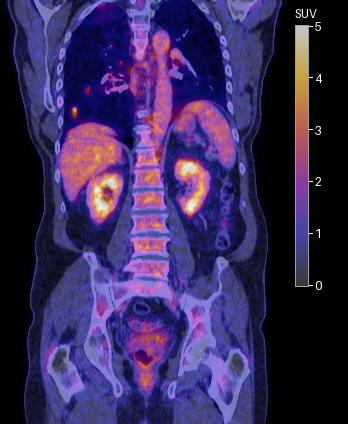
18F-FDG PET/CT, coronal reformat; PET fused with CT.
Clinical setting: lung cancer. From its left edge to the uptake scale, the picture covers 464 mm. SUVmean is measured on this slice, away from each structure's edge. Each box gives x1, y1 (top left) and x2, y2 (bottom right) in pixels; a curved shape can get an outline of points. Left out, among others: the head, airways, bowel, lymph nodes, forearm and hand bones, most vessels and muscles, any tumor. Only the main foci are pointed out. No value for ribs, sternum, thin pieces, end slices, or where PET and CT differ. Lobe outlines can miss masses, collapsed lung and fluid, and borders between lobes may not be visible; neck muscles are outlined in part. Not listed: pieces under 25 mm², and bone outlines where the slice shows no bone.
The plane lies in the back part of the trunk.
The right adrenal gland is at x1=114 y1=159 x2=123 y2=164. Urinary bladder: x1=153 y1=334 x2=157 y2=337. Left kidney x1=175 y1=159 x2=210 y2=213: SUVmean 3.7. Right kidney, x1=85 y1=173 x2=122 y2=222, SUVmean 3.7. Liver x1=60 y1=124 x2=121 y2=200: SUVmean 2.7. The left lower lobe is at x1=171 y1=53 x2=226 y2=121, SUVmean 0.9. Right lower lobe, x1=60 y1=51 x2=134 y2=147 and x1=115 y1=83 x2=122 y2=85, SUVmean 0.8. Left upper lobe, x1=155 y1=0 x2=219 y2=59, SUVmean 0.6. Right upper lobe, x1=65 y1=4 x2=128 y2=74, SUVmean 0.8. The spleen is at x1=185 y1=101 x2=235 y2=168 and x1=205 y1=150 x2=215 y2=160, SUVmean 2.3. Stomach x1=173 y1=113 x2=194 y2=134: SUVmean 2.2. Aorta, x1=152 y1=30 x2=171 y2=149, SUVmean 2.3. The portal and splenic vein is at x1=201 y1=143 x2=205 y2=147 and x1=208 y1=146 x2=211 y2=149. Pulmonary artery at x1=169 y1=49 x2=181 y2=57. Right gluteus maximus: x1=45 y1=313 x2=50 y2=325. Left gluteus medius, x1=222 y1=268 x2=246 y2=344, SUVmean 0.7. The right gluteus medius is at x1=49 y1=257 x2=86 y2=348, SUVmean 0.7. Left gluteus minimus, x1=209 y1=304 x2=228 y2=346, SUVmean 0.9. The right gluteus minimus is at outline 87,304 89,306 89,318 83,339 76,344 70,344 76,332 84,324 84,310. Left psoas, x1=166 y1=199 x2=193 y2=279, SUVmean 0.7. Left iliacus x1=192 y1=274 x2=217 y2=297: SUVmean 0.6. Right psoas, x1=108 y1=193 x2=130 y2=264, SUVmean 0.7. Right iliacus at x1=100 y1=274 x2=103 y2=279. Left ilium and acetabulum, outline 218,257 226,259 227,265 224,268 224,277 221,281 221,292 213,298 208,311 210,333 215,342 213,346 206,346 195,353 194,355 198,362 195,369 184,370 181,374 178,374 181,351 189,329 189,321 184,309 186,298 189,296 195,300 205,300 218,290, SUVmean 1.3. Left inferior pubic (ischiopubic) ramus and ischium at x1=167 y1=381 x2=175 y2=399. Right ilium, acetabulum and ischium outline 84,251 91,251 94,255 95,280 100,285 102,283 107,283 108,285 109,283 108,292 113,309 107,315 104,325 110,345 111,370 114,378 121,385 119,397 115,395 115,388 111,381 91,363 84,352 84,341 89,329 94,303 89,266 82,254: SUVmean 1.3. Sacrum, x1=110 y1=278 x2=170 y2=307, SUVmean 1.7. Left femur, x1=192 y1=343 x2=248 y2=423, SUVmean 0.9. The right femur is at x1=47 y1=345 x2=83 y2=400, SUVmean 0.8. Left humerus, x1=233 y1=0 x2=256 y2=10, SUVmean 0.8. The left scapula is at x1=226 y1=0 x2=246 y2=20 and x1=212 y1=0 x2=216 y2=1, SUVmean 0.6. Right scapula, outline 34,0 38,0 39,3 40,4 42,4 43,6 45,6 46,8 55,8 56,6 59,6 57,10 55,10 53,14 51,15 50,18 48,19 48,22 45,26 45,37 46,38 46,42 47,43 47,52 45,56 45,63 46,64 46,67 47,68 47,72 48,73 48,91 50,94 50,97 52,99 52,104 53,105 53,112 50,112 50,111 48,110 47,108 46,108 44,104 44,101 43,100 43,96 44,95 44,88 45,87 45,83 46,82 46,71 45,70 45,53 46,52 46,39 45,38 45,34 44,33 44,28 45,27 45,24 40,14 40,11 38,10 37,8 37,6 35,5 34,3, SUVmean 0.7. Vertebrae (parts of 12 levels) x1=129 y1=0 x2=134 y2=3 and x1=143 y1=0 x2=150 y2=12 and x1=132 y1=9 x2=136 y2=10 and x1=131 y1=11 x2=149 y2=27 and x1=132 y1=28 x2=148 y2=40 and x1=133 y1=41 x2=146 y2=55 and x1=139 y1=126 x2=146 y2=128 and x1=138 y1=131 x2=151 y2=145 and x1=136 y1=150 x2=157 y2=166 and x1=133 y1=169 x2=161 y2=187 and x1=132 y1=191 x2=165 y2=209 and x1=131 y1=214 x2=167 y2=232 and x1=131 y1=236 x2=169 y2=256 and x1=124 y1=259 x2=167 y2=279: SUVmean 2.3. Right ribs: x1=106 y1=0 x2=114 y2=1 and x1=79 y1=6 x2=94 y2=20 and x1=126 y1=8 x2=130 y2=16 and x1=63 y1=34 x2=69 y2=42 and x1=59 y1=49 x2=64 y2=59 and x1=57 y1=64 x2=62 y2=74 and x1=56 y1=81 x2=61 y2=91 and x1=57 y1=98 x2=62 y2=108 and x1=58 y1=116 x2=62 y2=128 and x1=54 y1=141 x2=58 y2=155 and x1=54 y1=171 x2=58 y2=183 and x1=61 y1=203 x2=64 y2=209. Left ribs at x1=154 y1=0 x2=158 y2=1 and x1=199 y1=4 x2=207 y2=12 and x1=214 y1=23 x2=219 y2=31 and x1=220 y1=36 x2=226 y2=46 and x1=223 y1=51 x2=227 y2=61 and x1=225 y1=66 x2=230 y2=76 and x1=227 y1=83 x2=231 y2=93 and x1=227 y1=101 x2=232 y2=113 and x1=233 y1=129 x2=238 y2=142 and x1=239 y1=163 x2=243 y2=173.
Increased uptake in or close to the left kidney lies at x1=181 y1=161 x2=195 y2=173 and x1=187 y1=199 x2=196 y2=211; brightest of these: peak above SUV 5, the top of the scale. Increased uptake in or close to the right kidney lies at x1=94 y1=186 x2=106 y2=211 and x1=102 y1=178 x2=116 y2=188; highest among them: peak above SUV 5, the top of the scale.